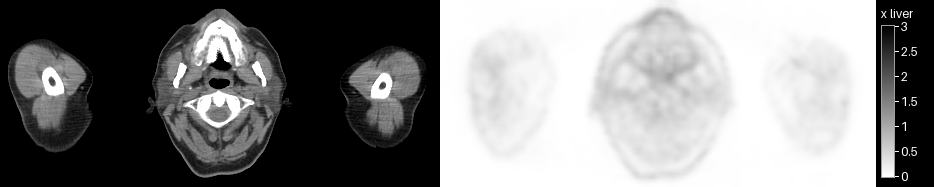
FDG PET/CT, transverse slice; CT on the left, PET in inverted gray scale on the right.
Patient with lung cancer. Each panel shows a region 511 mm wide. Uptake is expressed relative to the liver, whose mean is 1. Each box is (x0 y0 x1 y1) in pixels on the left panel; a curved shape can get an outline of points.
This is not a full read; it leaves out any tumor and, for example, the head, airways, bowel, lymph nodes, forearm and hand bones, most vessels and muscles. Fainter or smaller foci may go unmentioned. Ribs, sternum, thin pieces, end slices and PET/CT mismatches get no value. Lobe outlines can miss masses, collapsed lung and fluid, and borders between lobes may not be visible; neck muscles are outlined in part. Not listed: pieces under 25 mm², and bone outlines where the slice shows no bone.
Level of the upper cervical spine.
Left humerus (371 73 391 97): mean uptake 0.3 times the liver's. Right humerus, (43 67 63 95), mean uptake 0.4 times the liver's. Cervical vertebrae (parts of two levels) outline 222,94 235,96 238,99 238,110 234,117 217,127 202,118 196,101 192,104 193,108 184,105 202,96 212,95 203,112 211,121 222,123 233,112 and (214 95 223 105) and (242 99 253 106): mean uptake 0.5 times the liver's.